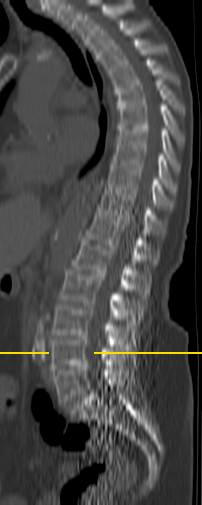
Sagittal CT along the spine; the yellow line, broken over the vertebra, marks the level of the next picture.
The line crosses the L4 vertebral body.
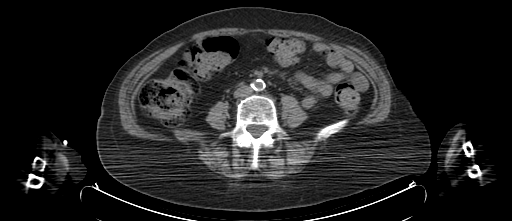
Transverse CT slice, soft-tissue window.
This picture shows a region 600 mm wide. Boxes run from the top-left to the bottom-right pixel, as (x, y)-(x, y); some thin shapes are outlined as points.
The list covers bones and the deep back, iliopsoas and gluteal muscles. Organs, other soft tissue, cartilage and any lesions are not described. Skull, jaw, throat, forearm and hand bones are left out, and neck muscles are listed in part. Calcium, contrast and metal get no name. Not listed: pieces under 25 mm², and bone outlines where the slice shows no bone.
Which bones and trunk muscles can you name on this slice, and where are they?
Structures:
- Part of L3: (240, 138)-(250, 146) and (263, 141)-(268, 144)
- L4: outline (252, 96) (264, 97) (272, 102) (276, 122) (285, 134) (280, 137) (280, 133) (275, 131) (271, 134) (270, 143) (263, 140) (259, 144) (256, 166) (252, 166) (254, 146) (249, 138) (244, 137) (239, 144) (235, 144) (231, 136) (221, 136) (235, 128) (239, 104)
- Left iliac bone: (318, 121)-(346, 139)
- Left paraspinal muscles: (261, 142)-(311, 177)
- Right paraspinal muscles: (200, 144)-(249, 177)
- Left psoas muscle: (281, 96)-(304, 126)
- Right psoas muscle: (209, 103)-(228, 129)